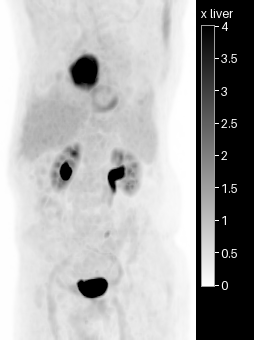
FDG PET maximum intensity projection (MIP), left anterior oblique view, rotated 35°, from the shoulders to the upper thighs; darker means more uptake.
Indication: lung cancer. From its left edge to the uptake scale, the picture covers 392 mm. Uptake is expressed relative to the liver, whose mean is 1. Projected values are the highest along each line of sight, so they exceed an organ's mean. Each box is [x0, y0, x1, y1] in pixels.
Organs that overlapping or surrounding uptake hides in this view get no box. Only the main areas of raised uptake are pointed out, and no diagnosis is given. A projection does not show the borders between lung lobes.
| Structure | Location | Uptake |
|---|---|---|
| liver | [18, 97, 92, 163] | projected value about 1.1 x the liver's mean |
| spleen | [106, 105, 156, 165] | projected value about 0.8 x the liver's mean |
| right kidney | [45, 137, 85, 193] | peak above 4 times the liver's mean, the top of the scale |
| left kidney | [106, 144, 149, 198] | peak above 4 times the liver's mean, the top of the scale |
| urinary bladder | [74, 274, 109, 300] | peak above 4 times the liver's mean, the top of the scale |
An area of increased uptake lies in the chest, right of the midline, covering [68, 53, 100, 92]; peak above 4 times the liver's mean, the top of the scale.